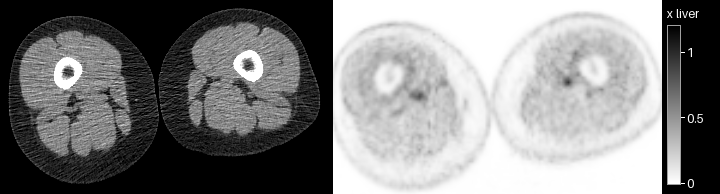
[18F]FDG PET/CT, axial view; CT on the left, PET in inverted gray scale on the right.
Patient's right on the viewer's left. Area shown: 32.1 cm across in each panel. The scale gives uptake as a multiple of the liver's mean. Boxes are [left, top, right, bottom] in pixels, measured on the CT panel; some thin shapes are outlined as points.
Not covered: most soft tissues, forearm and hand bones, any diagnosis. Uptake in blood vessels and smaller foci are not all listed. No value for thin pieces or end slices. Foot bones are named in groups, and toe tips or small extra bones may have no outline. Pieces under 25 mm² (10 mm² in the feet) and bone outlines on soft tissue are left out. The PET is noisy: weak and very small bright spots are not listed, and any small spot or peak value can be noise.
Thigh level.
[{"structure": "left femur", "location": "[233, 50, 262, 81]", "uptake": "about 0.2 x liver"}, {"structure": "right femur", "location": "[53, 57, 81, 89]", "uptake": "about 0.2 x liver"}]